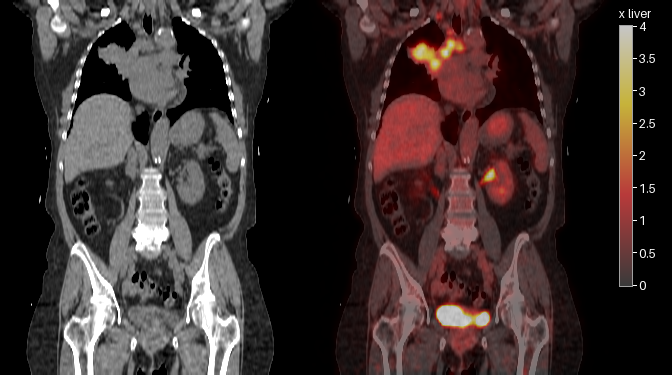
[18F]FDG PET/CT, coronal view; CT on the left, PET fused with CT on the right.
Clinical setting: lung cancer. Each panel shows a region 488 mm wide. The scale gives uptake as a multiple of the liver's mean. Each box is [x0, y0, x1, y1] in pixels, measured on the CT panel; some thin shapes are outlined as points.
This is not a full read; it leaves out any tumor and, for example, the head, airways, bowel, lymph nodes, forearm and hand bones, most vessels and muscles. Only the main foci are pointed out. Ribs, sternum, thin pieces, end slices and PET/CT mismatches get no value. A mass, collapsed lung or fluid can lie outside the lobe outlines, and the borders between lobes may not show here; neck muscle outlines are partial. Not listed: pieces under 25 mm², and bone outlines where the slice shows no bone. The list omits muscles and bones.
The plane lies in the middle of the trunk.
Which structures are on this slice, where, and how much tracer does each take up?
Structures:
- Bladder: [129, 306, 161, 324] and [163, 312, 176, 324]; peak above the display maximum of 4 x liver
- Left kidney: [176, 162, 204, 205]; about 1.1 x liver
- Liver: [64, 94, 133, 183]; mean uptake on this slice 1.1 times the whole liver's mean
- Lower lobe of the left lung: [167, 78, 232, 124]; about 0.2 x liver
- Lower lobe of the right lung: [75, 72, 130, 108] and [141, 122, 147, 140]; about 0.3 x liver
- Middle lobe of the right lung: [102, 66, 117, 74]
- Upper lobe of the left lung: [173, 19, 224, 83]; about 0.2 x liver
- Upper lobe of the right lung: outline 121,22 124,22 128,30 134,34 134,40 131,41 130,46 129,43 124,43 123,40 108,40 104,46 98,46 98,58 102,59 107,68 82,77 85,62 93,44 97,43 99,37 105,31 115,28; about 0.3 x liver
- Pancreas: [196, 147, 208, 158]
- Spleen: [211, 112, 240, 171]; about 0.7 x liver
- Stomach with its contents: [171, 109, 204, 146]; about 0.9 x liver
- Right lobe of the thyroid: [140, 3, 143, 11]
- Left atrium: [131, 69, 172, 102]; about 0.8 x liver
- Aorta: [151, 116, 169, 161] and [155, 31, 174, 46]; about 0.7 x liver
- Left iliac vein: outline 162,244 166,244 175,253 175,258 183,272 182,283 179,283 168,256 164,255
- Right iliac vein: [121, 247, 134, 277]
- IVC: [126, 147, 137, 180] and [135, 106, 142, 115]
- Pulmonary artery: [129, 53, 175, 71]; about 0.7 x liver
Increased uptake in or close to the bladder lies at [127, 306, 180, 327]; peak above the display maximum of 4 x liver. Increased uptake in or close to the left kidney lies at [174, 169, 186, 180]; peak above the display maximum of 4 x liver.
Increased uptake in the chest, right of the midline, next to the upper lobe of the right lung and the pulmonary artery covers [102, 31, 156, 71] (peak above the display maximum of 4 x liver).